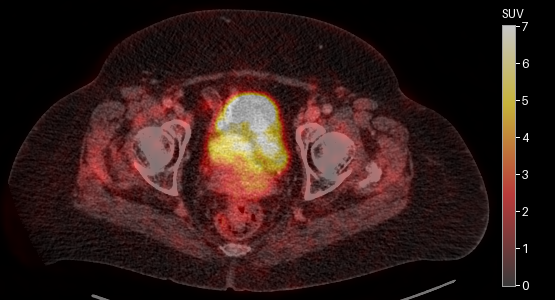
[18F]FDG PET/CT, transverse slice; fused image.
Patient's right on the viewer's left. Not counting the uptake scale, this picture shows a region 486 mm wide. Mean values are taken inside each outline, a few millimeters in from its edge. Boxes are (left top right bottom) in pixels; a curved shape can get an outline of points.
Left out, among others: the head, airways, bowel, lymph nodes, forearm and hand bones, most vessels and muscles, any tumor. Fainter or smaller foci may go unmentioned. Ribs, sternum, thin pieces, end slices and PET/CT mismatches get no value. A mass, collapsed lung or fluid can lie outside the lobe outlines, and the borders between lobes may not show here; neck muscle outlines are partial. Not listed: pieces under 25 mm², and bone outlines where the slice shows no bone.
Pelvic level.
| Structure | Location | Uptake |
|---|---|---|
| urinary bladder | (249 112 279 158) | peak above SUV 7, the top of the scale |
| left external iliac or femoral artery | (323 103 331 113) | - |
| right external iliac or femoral artery | (163 99 171 107) | - |
| left external iliac or femoral vein | (304 106 320 121) | - |
| right external iliac or femoral vein | (174 103 183 115) | - |
| left gluteus maximus | outline 391,189 399,189 404,198 399,209 388,218 305,255 271,264 261,261 261,250 280,234 | SUVmean 0.8 |
| right gluteus maximus | outline 86,180 118,199 159,211 187,226 207,243 210,250 207,258 195,258 139,230 86,212 77,199 | SUVmean 0.8 |
| right gluteus medius | (84 137 116 184) | SUVmean 1.8 |
| right gluteus minimus | outline 114,137 116,137 120,161 133,176 131,179 121,176 112,165 111,145 | - |
| left iliopsoas | (328 108 359 128) | SUVmean 0.8 |
| right iliopsoas | (138 96 165 118) | SUVmean 1.3 |
| left hip bone around the acetabulum | (295 123 347 199) | SUVmean 0.8 |
| right hip bone around the acetabulum | (138 119 190 195) | SUVmean 0.9 |
| coccyx or lowest sacrum | (223 243 248 255) | - |
| left femur | (312 131 356 175) and (358 163 380 188) | SUVmean 0.7 |
| right femur | (131 125 173 170) | SUVmean 0.7 |
On PET there is increased uptake at (210 94 286 169), in or next to the urinary bladder (peak above SUV 7, the top of the scale).